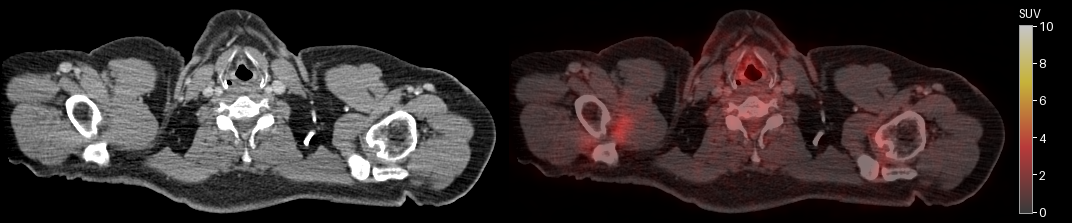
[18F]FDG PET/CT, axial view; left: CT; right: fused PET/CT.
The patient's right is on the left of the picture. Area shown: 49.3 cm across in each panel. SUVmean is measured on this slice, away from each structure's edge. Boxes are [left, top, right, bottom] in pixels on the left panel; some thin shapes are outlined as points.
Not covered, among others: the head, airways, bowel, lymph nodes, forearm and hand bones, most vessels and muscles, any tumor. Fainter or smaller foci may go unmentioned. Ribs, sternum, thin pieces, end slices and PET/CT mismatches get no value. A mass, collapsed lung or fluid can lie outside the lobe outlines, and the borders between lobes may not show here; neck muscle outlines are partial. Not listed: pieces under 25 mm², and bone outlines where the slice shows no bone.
Middle of the neck.
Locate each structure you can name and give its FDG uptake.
[{"structure": "left deep back muscles (part)", "location": "[257, 143, 268, 159]"}, {"structure": "right deep back muscles (part)", "location": "[217, 152, 227, 159]"}, {"structure": "left clavicle", "location": "[349, 156, 369, 178]", "uptake": "SUVmean 0.8"}, {"structure": "left humerus", "location": "[367, 111, 416, 162]", "uptake": "SUVmean 0.8"}, {"structure": "right humerus", "location": "[65, 94, 100, 137]", "uptake": "SUVmean 0.9"}, {"structure": "left scapula", "location": "[371, 157, 405, 179]", "uptake": "SUVmean 0.7"}, {"structure": "right scapula", "location": "[84, 142, 106, 162]", "uptake": "SUVmean 1.2"}, {"structure": "cervical vertebrae (parts of two levels)", "location": "[215, 97, 268, 117] and [258, 114, 273, 123] and [217, 115, 231, 122] and [218, 123, 237, 137] and [249, 123, 270, 145] and [243, 153, 248, 160]", "uptake": "SUVmean 1.8"}]